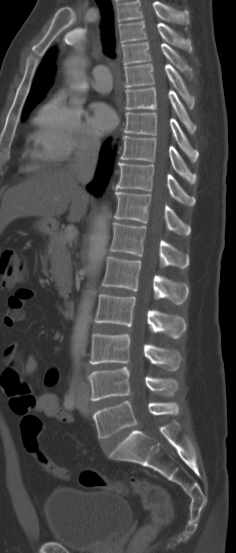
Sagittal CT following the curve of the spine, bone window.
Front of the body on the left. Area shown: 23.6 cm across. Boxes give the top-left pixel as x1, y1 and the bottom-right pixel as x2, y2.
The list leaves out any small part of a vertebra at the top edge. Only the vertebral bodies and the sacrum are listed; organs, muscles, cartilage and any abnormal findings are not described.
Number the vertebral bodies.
[{"structure": "T3", "location": "x1=117 y1=2 x2=140 y2=20"}, {"structure": "T4", "location": "x1=119 y1=22 x2=145 y2=41"}, {"structure": "T5", "location": "x1=124 y1=43 x2=149 y2=63"}, {"structure": "T6", "location": "x1=125 y1=64 x2=152 y2=86"}, {"structure": "T7", "location": "x1=127 y1=88 x2=155 y2=108"}, {"structure": "T8", "location": "x1=126 y1=112 x2=155 y2=134"}, {"structure": "T9", "location": "x1=124 y1=137 x2=155 y2=159"}, {"structure": "T10", "location": "x1=119 y1=163 x2=152 y2=189"}, {"structure": "T11", "location": "x1=116 y1=192 x2=149 y2=221"}, {"structure": "T12", "location": "x1=111 y1=224 x2=145 y2=254"}, {"structure": "L1", "location": "x1=104 y1=258 x2=139 y2=289"}, {"structure": "L2", "location": "x1=95 y1=296 x2=135 y2=324"}, {"structure": "L3", "location": "x1=91 y1=335 x2=129 y2=363"}, {"structure": "L4", "location": "x1=90 y1=369 x2=129 y2=399"}, {"structure": "L5", "location": "x1=95 y1=403 x2=135 y2=437"}, {"structure": "sacrum and coccyx", "location": "x1=108 y1=426 x2=207 y2=541"}]